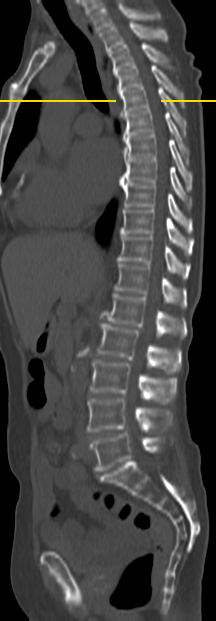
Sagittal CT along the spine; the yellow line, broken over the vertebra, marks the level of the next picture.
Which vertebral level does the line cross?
Level: T5.
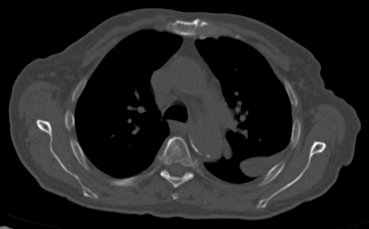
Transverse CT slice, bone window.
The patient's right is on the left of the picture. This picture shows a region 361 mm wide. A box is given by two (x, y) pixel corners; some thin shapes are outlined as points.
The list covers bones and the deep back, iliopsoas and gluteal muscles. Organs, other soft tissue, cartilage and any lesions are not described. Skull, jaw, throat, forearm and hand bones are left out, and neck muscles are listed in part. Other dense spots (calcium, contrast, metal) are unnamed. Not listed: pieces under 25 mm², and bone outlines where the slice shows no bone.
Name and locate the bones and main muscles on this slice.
Labeled structures:
- Part of T4: (172, 193)-(177, 198)
- T5 vertebra: (161, 136)-(191, 166) and (160, 171)-(193, 186)
- Left 3rd rib: (284, 80)-(296, 106)
- Left 4th rib: (291, 120)-(300, 149)
- Left 5th rib: (258, 162)-(283, 186)
- Left 6th rib: (194, 163)-(200, 172)
- Right 3rd rib: (72, 79)-(85, 101)
- Right 4th rib: (65, 111)-(74, 130)
- Right 5th rib: (70, 140)-(88, 169)
- Right 6th rib: (113, 177)-(136, 185)
- Sternum: (169, 20)-(205, 37)
- Left scapula: outline (315, 141) (323, 142) (325, 148) (311, 157) (307, 168) (296, 181) (272, 196) (263, 207) (259, 207) (261, 200) (292, 181) (303, 170) (310, 148)
- Right scapula: outline (38, 119) (48, 121) (51, 126) (51, 146) (55, 154) (96, 197) (85, 195) (77, 179) (60, 165) (50, 150) (49, 135) (37, 126)
- Left deep back muscles: (180, 181)-(214, 201)
- Right deep back muscles: (140, 179)-(169, 198)